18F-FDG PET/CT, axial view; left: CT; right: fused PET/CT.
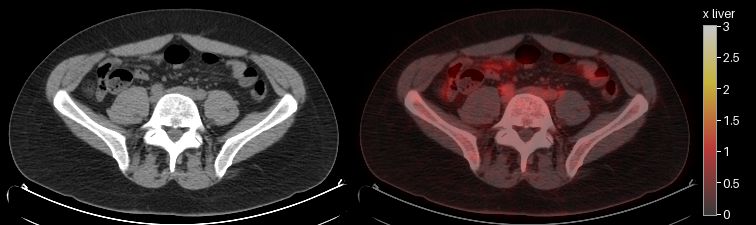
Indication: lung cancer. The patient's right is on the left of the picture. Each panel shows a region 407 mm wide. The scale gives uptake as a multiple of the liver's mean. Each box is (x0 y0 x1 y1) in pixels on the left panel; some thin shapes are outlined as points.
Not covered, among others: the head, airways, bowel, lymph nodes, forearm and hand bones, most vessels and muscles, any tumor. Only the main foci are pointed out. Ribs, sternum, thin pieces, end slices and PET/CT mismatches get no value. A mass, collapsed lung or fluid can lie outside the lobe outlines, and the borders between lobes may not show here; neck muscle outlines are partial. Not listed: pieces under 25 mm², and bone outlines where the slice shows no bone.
Pelvis.
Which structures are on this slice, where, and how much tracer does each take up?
On this slice:
- Left iliac artery: (195 89 205 98)
- Right iliac artery: (151 83 162 92)
- Left iliac vein: (170 87 195 98)
- Right iliac vein: (150 93 160 101)
- Left paraspinal muscles: (179 152 213 188); about 0.2 x liver
- Right paraspinal muscles: (131 144 167 185); about 0.2 x liver
- Left gluteus medius: outline 286,120 290,125 280,139 245,160 235,160 237,153 248,142; about 0.2 x liver
- Right gluteus medius: outline 64,117 96,135 107,146 108,152 100,151 72,133 64,125; about 0.2 x liver
- Left psoas muscle: (203 91 236 123); about 0.2 x liver
- Left iliacus muscle: outline 267,109 270,109 265,117 255,124 238,133 229,133 248,115
- Right iliopsoas muscle: (79 88 149 129); about 0.3 x liver
- Left iliac bone: outline 286,95 294,100 295,110 245,142 219,176 215,161 226,142 262,122; about 0.4 x liver
- Right iliac bone: outline 59,91 64,91 92,121 123,137 128,159 124,170 120,168 109,146 98,135 63,114 55,106 54,99; about 0.6 x liver
- Sacrum: (147 131 152 138)
- Vertebra: (143 94 201 170); about 0.6 x liver